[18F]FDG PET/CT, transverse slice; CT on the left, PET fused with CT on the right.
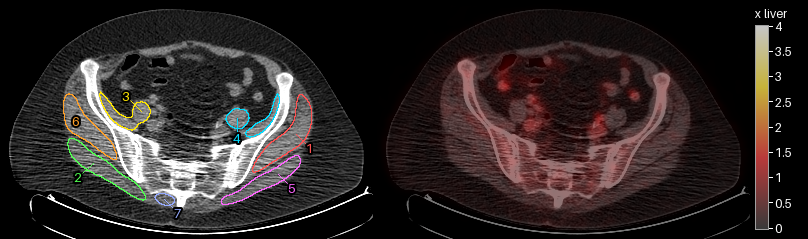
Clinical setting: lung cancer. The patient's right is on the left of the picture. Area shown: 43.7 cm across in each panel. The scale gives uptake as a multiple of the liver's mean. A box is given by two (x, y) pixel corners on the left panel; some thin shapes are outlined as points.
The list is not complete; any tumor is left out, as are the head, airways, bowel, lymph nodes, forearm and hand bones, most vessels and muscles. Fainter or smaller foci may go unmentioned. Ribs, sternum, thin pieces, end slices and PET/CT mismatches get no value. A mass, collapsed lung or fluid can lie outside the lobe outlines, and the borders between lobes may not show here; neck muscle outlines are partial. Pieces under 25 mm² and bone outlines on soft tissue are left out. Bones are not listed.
Pelvic level.
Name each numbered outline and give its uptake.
1: left gluteus medius, about 0.2 x liver
2: right gluteus maximus, about 0.2 x liver
3: right iliopsoas muscle, about 0.3 x liver
4: left psoas and iliacus, about 0.2 x liver
5: left gluteus maximus, about 0.2 x liver
6: right gluteus medius, about 0.3 x liver
7: right paraspinal muscles
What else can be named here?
Right iliac artery: (151, 109)-(156, 115)
Left iliac vein: (217, 126)-(229, 135)
Right iliac vein: (147, 120)-(157, 129)
Left paraspinal muscles: (190, 198)-(208, 210)
Left gluteus minimus: (271, 126)-(284, 139)
Right gluteus minimus: outline (80, 77) (83, 80) (87, 102) (104, 127) (92, 119) (81, 105) (78, 88)